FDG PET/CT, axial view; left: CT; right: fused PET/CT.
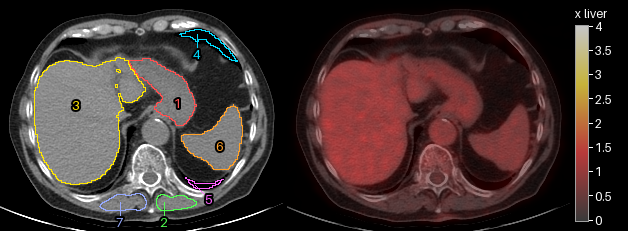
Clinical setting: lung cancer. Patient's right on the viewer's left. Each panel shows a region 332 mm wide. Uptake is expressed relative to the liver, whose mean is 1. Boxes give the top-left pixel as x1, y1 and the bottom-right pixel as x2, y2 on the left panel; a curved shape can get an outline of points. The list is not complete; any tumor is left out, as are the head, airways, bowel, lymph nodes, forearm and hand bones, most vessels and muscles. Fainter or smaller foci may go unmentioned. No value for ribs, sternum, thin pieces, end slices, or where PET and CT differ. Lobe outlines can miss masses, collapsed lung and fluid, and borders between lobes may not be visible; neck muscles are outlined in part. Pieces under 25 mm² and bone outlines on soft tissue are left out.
Level of the lung bases and upper abdomen.
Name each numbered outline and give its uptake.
1: stomach with its contents, about 0.8 x liver
2: left paraspinal muscles, about 0.3 x liver
3: liver, mean uptake on this slice 1.0 times the whole liver's mean
4: upper lobe of the left lung
5: lower lobe of the left lung
6: spleen, about 0.8 x liver
7: right paraspinal muscles, about 0.3 x liver
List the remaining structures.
Middle lobe of the right lung: x1=69 y1=38 x2=82 y2=42
Aorta: x1=142 y1=119 x2=169 y2=144; about 0.8 x liver
IVC: x1=117 y1=111 x2=128 y2=120
Vertebra: x1=124 y1=144 x2=175 y2=194; about 0.7 x liver
Right ribs: x1=31 y1=68 x2=38 y2=83 and x1=27 y1=103 x2=31 y2=117 and x1=29 y1=129 x2=33 y2=144 and x1=38 y1=160 x2=50 y2=177 and x1=72 y1=194 x2=99 y2=201
Left ribs: x1=224 y1=39 x2=237 y2=54 and x1=245 y1=71 x2=251 y2=84 and x1=252 y1=95 x2=257 y2=108 and x1=250 y1=124 x2=255 y2=139 and x1=228 y1=160 x2=244 y2=181 and outline 171,172 185,186 194,190 203,191 205,194 203,196 195,196 182,191 177,184 171,180